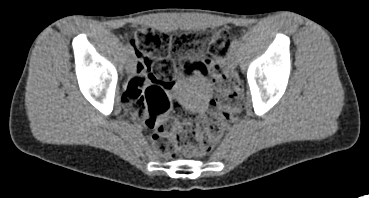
Transverse CT slice, soft-tissue window.
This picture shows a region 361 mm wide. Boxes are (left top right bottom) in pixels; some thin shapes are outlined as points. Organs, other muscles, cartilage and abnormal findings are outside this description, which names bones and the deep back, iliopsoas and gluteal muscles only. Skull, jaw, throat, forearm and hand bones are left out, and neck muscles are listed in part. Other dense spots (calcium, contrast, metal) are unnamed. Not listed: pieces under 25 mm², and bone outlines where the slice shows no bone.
Pelvis.
Left ilium and acetabulum: (248 34 290 115). Right ilium and acetabulum: (73 34 116 113). Sacrum: (148 161 222 178). Left gluteus maximus: outline 339,97 335,124 330,132 280,141 241,163 234,163 234,153 268,125 310,116. The right gluteus maximus is at outline 31,104 51,116 78,120 122,137 141,157 144,169 112,150 92,144 45,140 37,135 29,118. The left gluteus medius is at (279 31 339 119). Right gluteus medius: (28 44 70 116). The left gluteus minimus is at (280 33 306 106). Right gluteus minimus: (53 37 85 104). Left iliopsoas: (239 14 290 63). Right iliopsoas: (66 19 124 66).